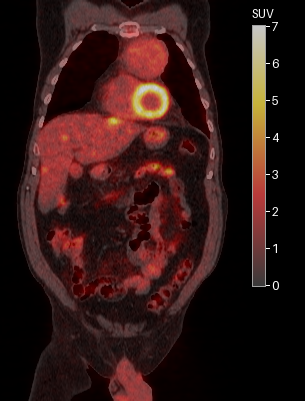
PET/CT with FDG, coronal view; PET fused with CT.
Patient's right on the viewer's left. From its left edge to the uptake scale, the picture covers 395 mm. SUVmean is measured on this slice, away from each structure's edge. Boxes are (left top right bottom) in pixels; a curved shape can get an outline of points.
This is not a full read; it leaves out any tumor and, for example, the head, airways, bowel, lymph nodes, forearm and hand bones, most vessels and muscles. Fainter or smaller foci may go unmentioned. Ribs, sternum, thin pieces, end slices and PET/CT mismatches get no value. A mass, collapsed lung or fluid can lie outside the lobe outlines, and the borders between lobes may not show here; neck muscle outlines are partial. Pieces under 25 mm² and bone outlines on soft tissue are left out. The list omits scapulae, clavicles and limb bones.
The plane lies in the front part of the trunk.
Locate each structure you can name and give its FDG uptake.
Gallbladder, (70 163 82 177), SUVmean 2.1. The liver is at (37 112 148 211), SUVmean 1.9. Left lower lobe at (202 127 209 134). The right middle lobe is at (45 73 97 119), SUVmean 0.4. The left upper lobe is at (157 32 209 128), SUVmean 0.5. The right upper lobe is at (57 28 118 78), SUVmean 0.5. Pancreas at (111 169 125 181). The stomach is at (144 126 168 149), SUVmean 2.2. Myocardium, (135 82 170 119), SUVmean 6.0. Left ventricle (143 90 163 115): SUVmean 2.9. Right ventricle, (103 73 144 119), SUVmean 2.1. The portal and splenic vein is at (75 144 79 145). The sternum is at (119 21 139 36). The right ribs are at (92 26 95 31) and (73 41 81 50) and (59 58 66 66) and (52 75 57 83) and (44 94 50 104) and (39 116 43 126) and (33 144 39 155) and (32 169 34 175). Left ribs at (156 28 163 33) and (175 43 182 51) and (186 60 193 68) and (195 79 200 89) and (201 99 207 108) and (207 120 212 132) and (210 148 212 158) and (207 172 211 179).
Focal uptake in the chest, left of the midline, at (129 41 163 68): peak SUV 3.1 in this picture. A focus of increased uptake lies in the chest, left of the midline, at (146 52 148 57); peak SUV 2.8 in this picture. Focal uptake in the chest, near the midline, at (132 58 134 61): peak SUV 2.6 in this picture.